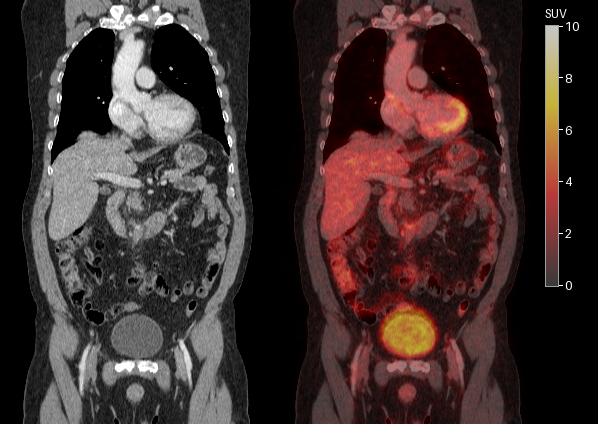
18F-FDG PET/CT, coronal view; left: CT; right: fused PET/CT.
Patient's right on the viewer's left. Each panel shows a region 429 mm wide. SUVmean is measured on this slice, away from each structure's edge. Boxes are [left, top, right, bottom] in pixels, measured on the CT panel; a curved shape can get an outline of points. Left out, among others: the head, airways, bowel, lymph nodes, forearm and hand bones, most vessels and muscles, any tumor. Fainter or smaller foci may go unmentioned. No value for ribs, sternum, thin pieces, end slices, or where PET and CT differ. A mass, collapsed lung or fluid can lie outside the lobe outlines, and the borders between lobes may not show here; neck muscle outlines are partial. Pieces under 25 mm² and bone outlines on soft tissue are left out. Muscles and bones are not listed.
The plane lies in the middle of the trunk.
The urinary bladder is at [111, 317, 161, 357], peak SUV 7.3 in this picture. Gallbladder: [101, 188, 106, 192]. The liver is at [48, 131, 146, 239] and [151, 148, 158, 153], SUVmean about 3.1. Left lower lobe at outline 204,124 218,124 222,126 222,134 227,144 227,153 223,144 215,136 210,132 202,130. Right lower lobe, outline 76,120 100,120 110,125 103,134 91,128 84,128 76,135 73,143 61,149 51,160 57,128, SUVmean about 0.6, well below the liver. Right middle lobe [57, 84, 110, 127]: SUVmean about 0.6, well below the liver. Left upper lobe [152, 24, 222, 125]: SUVmean about 0.6, well below the liver. Right upper lobe, [62, 28, 113, 85], SUVmean about 0.5, well below the liver. The pancreas is at [162, 169, 184, 183] and [128, 193, 139, 207], SUVmean about 2.4, below the liver. Stomach, [174, 143, 206, 172], SUVmean about 1.9, below the liver. The myocardium is at outline 164,92 177,92 184,96 191,101 196,111 193,127 182,138 174,142 156,140 148,134 147,130 147,124 149,124 149,127 156,133 173,135 182,129 188,121 188,111 177,98 154,100 158,94 163,94, SUVmean about 3.2, similar to the liver. Left atrium: [145, 114, 147, 119]. Right atrium [107, 94, 142, 136]: SUVmean about 2.5, below the liver. Left ventricle, [143, 99, 188, 134], SUVmean about 3.3, similar to the liver. The aorta is at [113, 39, 149, 110] and [133, 225, 140, 243], SUVmean about 2.3, below the liver. Left external iliac or femoral artery: [178, 338, 191, 369]. The right external iliac or femoral artery is at [79, 343, 89, 370]. Left femoral vein [174, 345, 184, 370]: SUVmean about 1.6, below the liver. The right femoral vein is at [85, 347, 97, 372], SUVmean about 1.6, below the liver. Inferior vena cava: [120, 133, 130, 145]. Portal and splenic vein, [93, 173, 139, 187] and [161, 180, 166, 185], SUVmean about 2.3, below the liver. Pulmonary artery, [136, 66, 154, 85], SUVmean about 2.0, below the liver.
Increased uptake in or close to the urinary bladder lies at [109, 308, 163, 355]; peak SUV 7.3 in this picture.